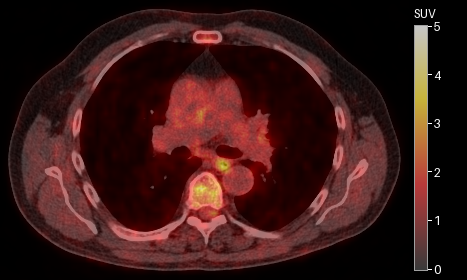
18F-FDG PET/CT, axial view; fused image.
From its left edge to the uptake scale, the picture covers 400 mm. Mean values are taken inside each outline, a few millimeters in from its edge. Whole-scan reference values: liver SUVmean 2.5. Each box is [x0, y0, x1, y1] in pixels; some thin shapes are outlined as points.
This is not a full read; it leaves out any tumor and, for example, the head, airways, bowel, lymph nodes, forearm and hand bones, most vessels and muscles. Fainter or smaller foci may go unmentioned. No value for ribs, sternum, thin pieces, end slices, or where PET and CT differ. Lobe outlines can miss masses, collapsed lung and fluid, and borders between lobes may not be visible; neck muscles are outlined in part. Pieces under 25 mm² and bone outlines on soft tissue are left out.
Chest.
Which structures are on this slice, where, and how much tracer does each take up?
Left lower lobe, [234, 158, 326, 229], SUVmean about 0.6, well below the liver. Right lower lobe [90, 155, 200, 231]: SUVmean about 0.5, well below the liver. Left upper lobe [211, 45, 337, 172]: SUVmean about 0.4, well below the liver. Right upper lobe, [80, 42, 203, 170], SUVmean about 0.4, well below the liver. The aorta is at [171, 79, 206, 112] and [222, 164, 253, 195], SUVmean about 1.4, below the liver. Pulmonary artery outline 221,81 233,82 238,88 241,120 266,142 269,155 264,160 251,157 234,146 221,130 198,143 177,144 167,149 157,146 157,138 164,131 184,124 210,104 214,87: SUVmean about 1.4, below the liver. Left deep back muscles, [211, 227, 247, 251], SUVmean about 0.7. Right deep back muscles, [167, 228, 201, 252], SUVmean about 0.9. The left scapula is at outline 362,160 365,160 367,167 361,175 350,182 344,201 330,209 323,219 317,222 329,207 342,199 349,175. Right scapula at outline 50,167 59,169 70,205 81,217 93,223 96,232 67,205 59,181 45,171. Sternum at [193, 31, 221, 43]. Vertebra [188, 173, 221, 209] and outline 188,218 201,222 210,222 214,218 224,218 226,221 217,224 207,235 205,241 204,235 197,227 188,223: SUVmean about 2.6. Right ribs: [93, 41, 141, 89] and [73, 110, 81, 137] and [73, 153, 84, 174] and [84, 184, 98, 207] and outline 187,207 186,217 163,238 130,240 113,229 115,225 134,232 158,230 180,218. Left ribs at [282, 50, 323, 87] and [336, 107, 344, 129] and [333, 147, 341, 169] and [310, 190, 326, 215] and [232, 219, 277, 237].